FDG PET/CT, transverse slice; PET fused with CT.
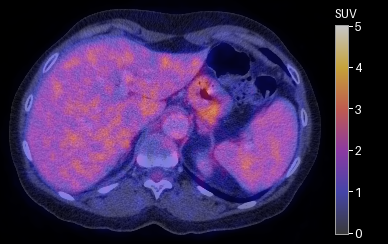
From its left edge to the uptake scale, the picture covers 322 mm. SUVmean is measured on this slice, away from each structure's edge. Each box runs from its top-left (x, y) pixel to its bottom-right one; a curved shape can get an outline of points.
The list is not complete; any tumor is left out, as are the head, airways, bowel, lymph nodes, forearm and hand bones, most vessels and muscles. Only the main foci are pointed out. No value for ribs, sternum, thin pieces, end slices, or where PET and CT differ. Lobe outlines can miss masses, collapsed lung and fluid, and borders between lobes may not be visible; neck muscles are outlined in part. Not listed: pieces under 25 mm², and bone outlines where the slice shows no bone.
Abdominal level.
Left adrenal gland: (198, 121) to (208, 133). Left kidney: (195, 150) to (212, 176). Liver, (27, 37) to (206, 190), SUVmean 2.1. Left lower lobe at (264, 50) to (282, 65) and (200, 181) to (231, 199). Spleen, (215, 100) to (297, 191), SUVmean 2.0. Stomach (187, 75) to (232, 123): SUVmean 2.3. Aorta, (163, 114) to (188, 137), SUVmean 1.7. Inferior vena cava, (127, 114) to (149, 131), SUVmean 1.9. Portal and splenic vein at (115, 69) to (132, 96). Left deep back muscles, (161, 186) to (220, 219), SUVmean 0.6. Right deep back muscles, (90, 184) to (149, 214), SUVmean 0.7. Vertebra at (137, 157) to (177, 166) and (144, 180) to (171, 197). Right ribs at (43, 54) to (57, 71) and (26, 95) to (32, 109) and (23, 140) to (31, 159) and (98, 184) to (116, 193) and (58, 192) to (72, 199). Left ribs: (287, 64) to (299, 82) and (301, 109) to (306, 125) and (287, 157) to (300, 176) and (198, 186) to (212, 196) and (240, 201) to (256, 208).